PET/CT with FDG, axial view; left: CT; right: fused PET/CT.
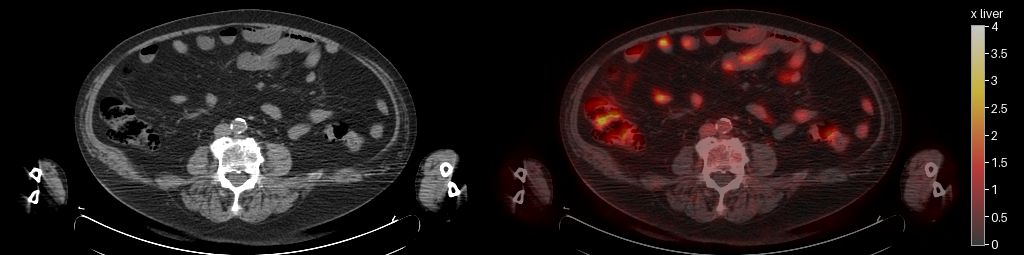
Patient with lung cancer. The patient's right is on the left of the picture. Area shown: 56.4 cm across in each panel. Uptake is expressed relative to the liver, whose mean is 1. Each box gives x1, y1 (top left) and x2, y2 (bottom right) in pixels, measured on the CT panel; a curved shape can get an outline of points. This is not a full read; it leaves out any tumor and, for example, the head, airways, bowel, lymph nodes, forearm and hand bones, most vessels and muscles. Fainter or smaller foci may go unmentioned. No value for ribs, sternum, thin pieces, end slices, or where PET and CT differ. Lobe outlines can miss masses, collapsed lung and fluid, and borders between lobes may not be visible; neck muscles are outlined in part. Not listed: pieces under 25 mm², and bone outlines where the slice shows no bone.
Abdominal level.
On this slice:
- Aorta: x1=231 y1=118 x2=245 y2=132
- Inferior vena cava: x1=214 y1=124 x2=230 y2=136
- Left deep back muscles: x1=242 y1=185 x2=294 y2=221; mean uptake 0.3 times the liver's
- Right deep back muscles: x1=182 y1=185 x2=230 y2=220; mean uptake 0.3 times the liver's
- Left psoas: x1=268 y1=144 x2=289 y2=175; mean uptake 0.3 times the liver's
- Right psoas: x1=189 y1=147 x2=208 y2=174; mean uptake 0.2 times the liver's
- Vertebra: x1=213 y1=139 x2=262 y2=210; mean uptake 0.7 times the liver's
There is increased uptake outside the named organs at x1=112 y1=112 x2=132 y2=124 and x1=175 y1=39 x2=181 y2=44 (highest among them: peak uptake 2.7 times the liver's mean).